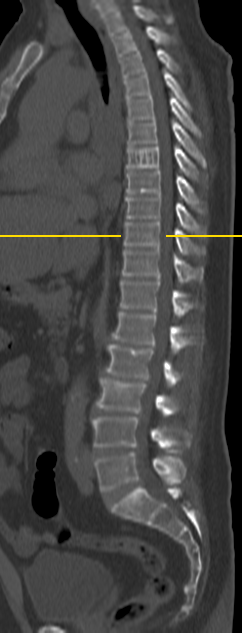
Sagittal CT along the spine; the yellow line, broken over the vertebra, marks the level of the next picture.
Level: T10.
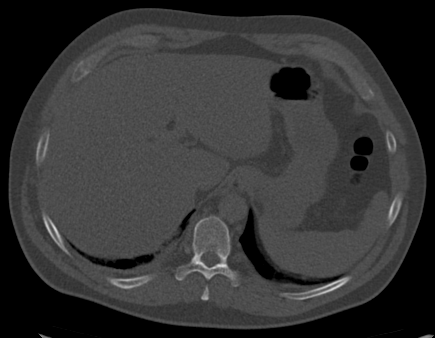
Transverse CT slice, bone window.
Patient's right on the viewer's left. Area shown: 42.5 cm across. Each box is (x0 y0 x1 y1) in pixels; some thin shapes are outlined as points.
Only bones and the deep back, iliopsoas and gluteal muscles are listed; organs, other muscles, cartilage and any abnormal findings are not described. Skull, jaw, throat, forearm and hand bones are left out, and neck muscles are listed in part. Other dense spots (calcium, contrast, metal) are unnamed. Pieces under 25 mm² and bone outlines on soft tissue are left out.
Anatomy:
- Part of T9: (201 288 208 299)
- T10: (175 217 237 285)
- Left rib 8: (387 129 395 151)
- Left rib 9: (389 194 401 224)
- Left rib 10: outline 344,277 351,277 351,279 337,288 303,299 281,294 287,292 300,294 312,291
- Right rib 8: (36 129 49 162)
- Right rib 9: (42 211 69 254)
- Right rib 10: (107 274 156 288)
- Left paraspinal muscles: (212 278 272 310)
- Right paraspinal muscles: (142 275 201 301)